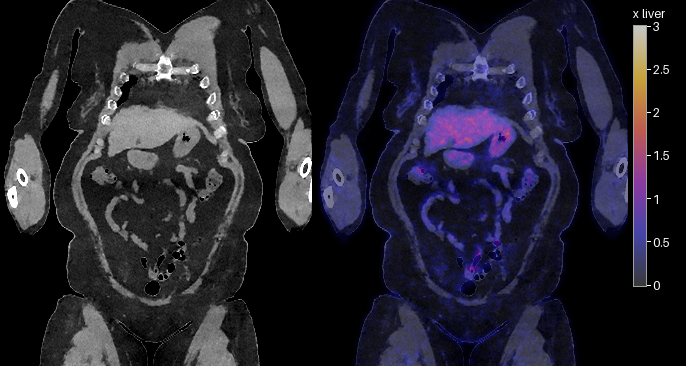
18F-FDG PET/CT, coronal reformat; CT on the left, PET fused with CT on the right.
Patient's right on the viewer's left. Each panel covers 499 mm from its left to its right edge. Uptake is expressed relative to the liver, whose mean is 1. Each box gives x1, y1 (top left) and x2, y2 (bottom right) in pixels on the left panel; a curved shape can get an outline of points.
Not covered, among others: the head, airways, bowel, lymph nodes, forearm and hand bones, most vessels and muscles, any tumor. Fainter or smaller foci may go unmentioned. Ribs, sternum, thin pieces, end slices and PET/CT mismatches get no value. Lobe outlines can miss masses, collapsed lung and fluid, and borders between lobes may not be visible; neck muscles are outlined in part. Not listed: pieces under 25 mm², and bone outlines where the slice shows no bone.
The plane lies in the front part of the trunk.
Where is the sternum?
At x1=156 y1=56 x2=172 y2=79.
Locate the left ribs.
At x1=193 y1=65 x2=196 y2=73 and x1=200 y1=77 x2=207 y2=88 and x1=206 y1=94 x2=215 y2=104 and x1=208 y1=110 x2=218 y2=119 and x1=221 y1=127 x2=224 y2=130.
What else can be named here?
Right middle lobe: outline 129,75 135,76 135,81 129,87 125,98 117,104 116,101 121,94 121,84
Liver: x1=107 y1=104 x2=195 y2=155; mean uptake on this slice 1.0 times the whole liver's mean
Stomach: x1=173 y1=125 x2=200 y2=154 and x1=127 y1=149 x2=157 y2=168; mean uptake 0.9 times the liver's
Right ribs: x1=121 y1=74 x2=128 y2=80 and x1=115 y1=86 x2=121 y2=94 and x1=108 y1=101 x2=116 y2=109 and x1=101 y1=116 x2=107 y2=123